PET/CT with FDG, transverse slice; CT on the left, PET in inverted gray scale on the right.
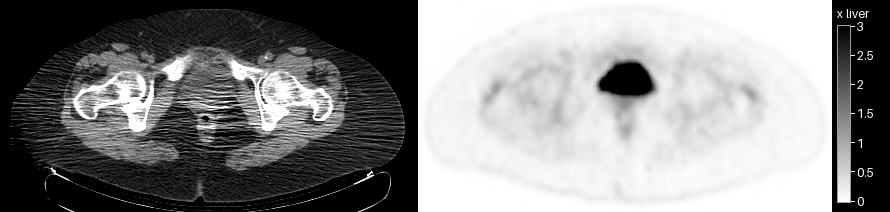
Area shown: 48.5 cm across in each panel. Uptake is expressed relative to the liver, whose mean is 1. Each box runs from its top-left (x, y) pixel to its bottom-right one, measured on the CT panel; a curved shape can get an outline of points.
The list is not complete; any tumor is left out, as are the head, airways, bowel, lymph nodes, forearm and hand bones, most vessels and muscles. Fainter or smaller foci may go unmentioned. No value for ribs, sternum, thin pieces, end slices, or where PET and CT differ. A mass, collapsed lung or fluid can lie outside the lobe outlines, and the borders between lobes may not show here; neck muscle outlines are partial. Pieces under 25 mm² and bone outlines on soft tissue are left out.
The slice passes through the pelvis.
Outlined structures:
Bladder: (181, 63) to (231, 91); peak above the display maximum of 3 x liver
Left femoral artery: (265, 52) to (272, 59)
Right femoral artery: (141, 52) to (146, 58)
Left femoral vein: (257, 56) to (265, 64)
Right femoral vein: (147, 55) to (154, 62)
Left gluteus maximus: outline (333, 121) (336, 122) (334, 126) (325, 135) (273, 161) (243, 169) (233, 169) (229, 165) (229, 158) (236, 150) (287, 131) (305, 126) (326, 125); about 0.3 x liver
Right gluteus maximus: (67, 119) to (175, 163); about 0.3 x liver
Left iliopsoas muscle: (274, 54) to (307, 80); about 0.4 x liver
Right iliopsoas muscle: (115, 53) to (140, 68); about 0.5 x liver
Left acetabulum, superior pubic ramus and ischium: outline (231, 60) (246, 67) (266, 71) (267, 74) (259, 82) (259, 92) (287, 110) (270, 130) (261, 126) (261, 114) (253, 82) (249, 78) (236, 78) (232, 73); about 0.6 x liver
Right acetabulum and ischium: (124, 84) to (152, 131); about 0.8 x liver
Right superior pubic ramus: (163, 59) to (189, 80)
Left femur: (262, 71) to (332, 120); about 0.3 x liver
Right femur: (74, 71) to (145, 118); about 0.5 x liver